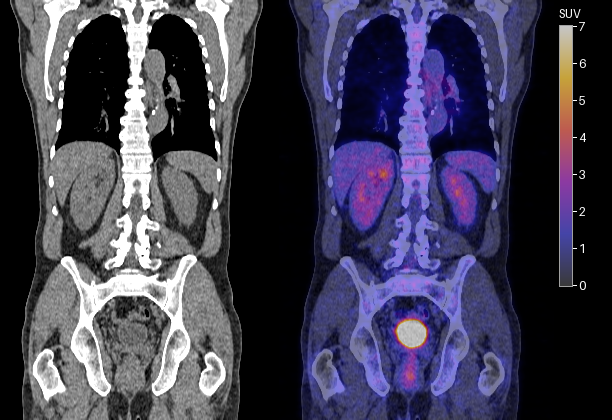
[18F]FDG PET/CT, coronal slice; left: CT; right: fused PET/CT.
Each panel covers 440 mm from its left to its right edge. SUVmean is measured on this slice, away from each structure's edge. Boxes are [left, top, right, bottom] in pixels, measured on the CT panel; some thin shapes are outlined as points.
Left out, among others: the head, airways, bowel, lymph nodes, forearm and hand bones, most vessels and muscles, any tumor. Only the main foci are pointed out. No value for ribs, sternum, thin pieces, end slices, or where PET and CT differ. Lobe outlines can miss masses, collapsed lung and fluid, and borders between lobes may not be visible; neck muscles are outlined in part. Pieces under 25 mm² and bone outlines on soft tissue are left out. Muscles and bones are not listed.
The plane lies in the back part of the trunk.
Outlined structures:
- Urinary bladder: [134, 324, 144, 338] and [120, 328, 126, 338]; peak above SUV 7, the top of the scale
- Left kidney: [162, 167, 195, 222]; SUVmean 2.4, above the liver
- Right kidney: [70, 157, 114, 228]; SUVmean 2.5, above the liver
- Liver: [54, 141, 110, 203]; SUVmean 1.8
- Left lower lobe: [152, 81, 215, 158]; SUVmean 0.7, well below the liver
- Right lower lobe: [56, 71, 127, 151]; SUVmean 0.7, well below the liver
- Left upper lobe: [149, 15, 206, 87]; SUVmean 0.6, well below the liver
- Right upper lobe: [64, 15, 127, 87]; SUVmean 0.5, well below the liver
- Spleen: [166, 150, 216, 192]; SUVmean 1.9, similar to the liver
- Aorta: [144, 51, 167, 134]; SUVmean 1.5, below the liver
On PET there is increased uptake at [115, 319, 147, 348], in or next to the urinary bladder (peak above SUV 7, the top of the scale). Increased uptake in or close to the right kidney lies at [102, 171, 106, 175]; peak SUV 4.7 in this picture.